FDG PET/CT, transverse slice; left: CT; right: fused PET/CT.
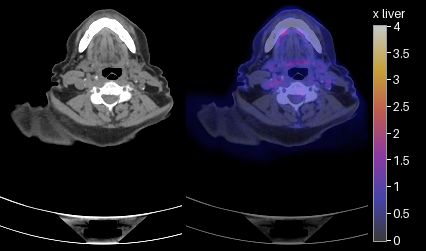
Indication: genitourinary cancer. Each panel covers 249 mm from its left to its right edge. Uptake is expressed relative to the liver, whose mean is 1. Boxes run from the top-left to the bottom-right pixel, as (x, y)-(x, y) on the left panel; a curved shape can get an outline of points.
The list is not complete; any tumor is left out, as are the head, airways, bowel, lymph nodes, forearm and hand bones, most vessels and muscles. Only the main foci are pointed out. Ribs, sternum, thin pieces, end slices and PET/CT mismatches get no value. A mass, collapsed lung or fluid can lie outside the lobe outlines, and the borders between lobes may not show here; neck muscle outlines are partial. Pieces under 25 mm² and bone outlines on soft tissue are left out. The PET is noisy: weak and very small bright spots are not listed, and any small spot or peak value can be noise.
Level of the middle cervical spine.
On this slice:
Cervical vertebrae (parts of two levels): (93, 82)-(121, 103) and (127, 86)-(131, 89) and (91, 88)-(95, 92) and (120, 92)-(128, 100) and (121, 93)-(130, 100) and (91, 93)-(96, 96) and (102, 101)-(117, 110); about 0.9 x liver